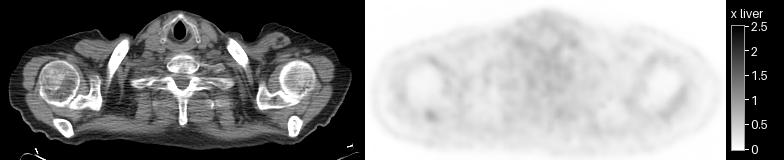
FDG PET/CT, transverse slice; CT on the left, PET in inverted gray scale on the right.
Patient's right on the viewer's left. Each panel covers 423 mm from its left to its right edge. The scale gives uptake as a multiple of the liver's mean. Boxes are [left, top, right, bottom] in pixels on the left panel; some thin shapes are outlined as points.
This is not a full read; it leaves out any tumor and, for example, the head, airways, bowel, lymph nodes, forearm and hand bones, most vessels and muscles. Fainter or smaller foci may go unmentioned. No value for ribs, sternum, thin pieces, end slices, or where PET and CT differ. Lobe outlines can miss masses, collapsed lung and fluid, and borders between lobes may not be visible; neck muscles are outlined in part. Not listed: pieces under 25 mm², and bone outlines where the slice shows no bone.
Level of the thoracic inlet.
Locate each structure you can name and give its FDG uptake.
Left paraspinal muscles, [188, 94, 210, 122], about 0.6 x liver. The right paraspinal muscles are at [155, 92, 176, 120], about 0.5 x liver. The left clavicle is at [229, 40, 247, 67]. Right clavicle at [109, 40, 127, 77]. Left humerus, [279, 60, 314, 102], about 0.1 x liver. The right humerus is at [40, 61, 79, 107], about 0.1 x liver. Left scapula, [257, 86, 296, 108] and [288, 116, 302, 136], about 0.3 x liver. Right scapula [68, 81, 102, 109] and [54, 119, 72, 136]: about 0.3 x liver. Vertebrae (parts of two levels), [167, 55, 198, 73] and outline 166,77 181,91 189,86 193,77 208,78 211,84 211,88 194,90 187,98 186,121 183,124 179,122 178,97 168,89 155,90 150,87 155,80, about 0.7 x liver. Right rib: [131, 76, 161, 87]. Left rib at [203, 76, 230, 87].